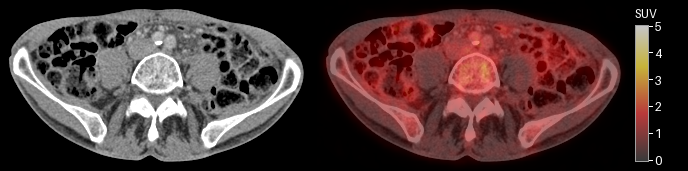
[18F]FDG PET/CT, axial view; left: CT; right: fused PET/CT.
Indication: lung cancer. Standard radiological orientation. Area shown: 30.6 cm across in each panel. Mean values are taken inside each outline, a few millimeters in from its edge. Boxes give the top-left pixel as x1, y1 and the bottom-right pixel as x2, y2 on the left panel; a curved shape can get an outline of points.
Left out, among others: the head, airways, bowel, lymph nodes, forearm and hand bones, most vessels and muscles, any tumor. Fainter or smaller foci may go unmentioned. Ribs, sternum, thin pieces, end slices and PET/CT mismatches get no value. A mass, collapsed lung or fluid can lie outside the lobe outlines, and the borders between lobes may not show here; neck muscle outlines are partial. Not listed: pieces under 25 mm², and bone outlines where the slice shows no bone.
Lower abdomen, at the iliac crests.
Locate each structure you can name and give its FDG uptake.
Left common iliac artery: x1=164 y1=35 x2=175 y2=49. The right common iliac artery is at x1=152 y1=32 x2=163 y2=45. Left deep back muscles x1=161 y1=121 x2=198 y2=159: SUVmean about 0.5. Right deep back muscles, x1=107 y1=112 x2=145 y2=157, SUVmean about 0.5. Left gluteus medius outline 283,98 285,103 279,111 262,125 229,139 224,137 233,127: SUVmean about 0.7. Right gluteus medius, outline 30,89 37,90 74,116 82,124 83,132 76,132 42,108, SUVmean about 0.7. Left psoas, x1=189 y1=55 x2=218 y2=91, SUVmean about 0.7. Left iliacus at x1=221 y1=104 x2=245 y2=115. The right psoas is at x1=96 y1=49 x2=129 y2=88, SUVmean about 0.7. The right iliacus is at outline 44,81 48,81 62,92 82,96 89,101 91,106 78,105 61,99 47,88. Left ilium, outline 287,58 294,58 299,63 300,77 295,88 262,111 227,129 214,145 204,146 201,133 207,124 249,112 269,99 283,79, SUVmean about 1.0. Right ilium, outline 22,46 28,52 32,71 50,92 72,106 100,116 106,127 102,142 90,139 86,127 74,114 13,71 13,55, SUVmean about 1.2. Vertebrae (parts of two levels), x1=132 y1=53 x2=182 y2=92 and x1=126 y1=98 x2=137 y2=114 and outline 139,100 145,100 155,113 167,100 177,106 177,112 166,115 162,120 155,113 157,135 154,139 149,137 153,116 133,111 and x1=178 y1=100 x2=186 y2=115, SUVmean about 1.9.